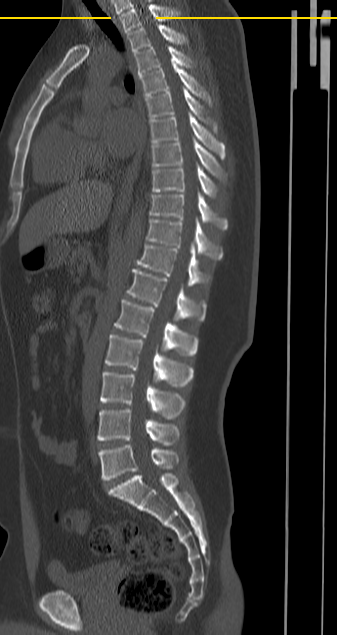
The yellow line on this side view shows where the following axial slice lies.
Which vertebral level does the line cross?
Level: T1.
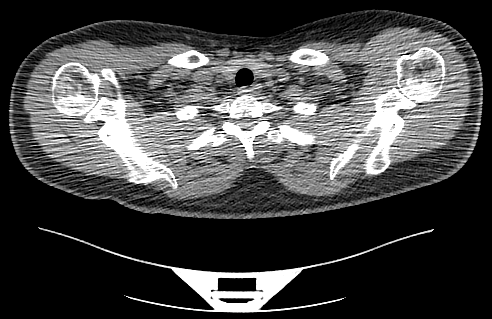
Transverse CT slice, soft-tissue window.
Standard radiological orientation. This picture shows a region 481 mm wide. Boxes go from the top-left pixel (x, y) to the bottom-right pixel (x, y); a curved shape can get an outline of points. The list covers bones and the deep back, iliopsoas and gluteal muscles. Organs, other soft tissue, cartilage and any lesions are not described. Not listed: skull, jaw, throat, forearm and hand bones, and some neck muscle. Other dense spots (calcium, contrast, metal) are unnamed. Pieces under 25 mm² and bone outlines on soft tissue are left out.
Structures:
- T1 vertebra: (230, 96) to (261, 117) and outline (256, 125) (264, 125) (266, 130) (252, 139) (254, 154) (251, 158) (239, 138) (234, 133) (225, 132) (222, 127) (238, 127) (242, 131) (251, 131)
- Part of T2: (267, 128) to (281, 141) and (213, 134) to (224, 146) and (258, 122) to (268, 126) and (224, 124) to (235, 127)
- Left 1st rib: (293, 104) to (315, 113) and (265, 104) to (280, 111)
- Left 2nd rib: (278, 124) to (312, 144)
- Right 1st rib: (176, 107) to (198, 118) and (214, 103) to (227, 110)
- Right 2nd rib: (189, 127) to (214, 149)
- Left clavicle: (289, 49) to (328, 65)
- Right clavicle: (169, 51) to (208, 68)
- Left humerus: (396, 47) to (444, 101)
- Right humerus: (52, 62) to (100, 115)
- Left scapula: outline (394, 87) (415, 105) (399, 111) (405, 124) (392, 144) (387, 165) (379, 172) (367, 172) (364, 164) (368, 152) (359, 148) (357, 155) (332, 177) (333, 159) (353, 144) (362, 148) (370, 145) (373, 131) (365, 127) (374, 111) (373, 97)
- Right scapula: outline (118, 94) (127, 104) (125, 118) (133, 134) (132, 144) (169, 168) (175, 179) (174, 186) (164, 178) (131, 180) (129, 170) (118, 156) (98, 138) (101, 122) (84, 120) (99, 98) (111, 99) and (101, 69) to (118, 87)
- Left deep back muscles: (255, 138) to (281, 163)
- Right deep back muscles: (212, 138) to (243, 167)